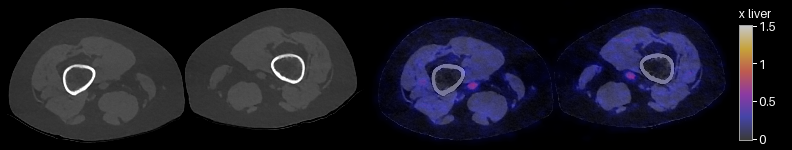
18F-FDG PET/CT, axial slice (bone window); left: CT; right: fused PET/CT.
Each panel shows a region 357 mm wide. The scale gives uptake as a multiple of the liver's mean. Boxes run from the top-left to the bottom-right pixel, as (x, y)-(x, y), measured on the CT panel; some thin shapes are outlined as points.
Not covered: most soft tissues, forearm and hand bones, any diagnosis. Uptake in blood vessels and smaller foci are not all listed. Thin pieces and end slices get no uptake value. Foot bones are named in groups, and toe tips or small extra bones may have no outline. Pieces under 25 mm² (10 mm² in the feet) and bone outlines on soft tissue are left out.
The slice passes through the thighs.
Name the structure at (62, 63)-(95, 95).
Right femur, mean uptake 0.1 times the liver's.
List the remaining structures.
Left femur: (271, 53)-(305, 82); mean uptake 0.1 times the liver's